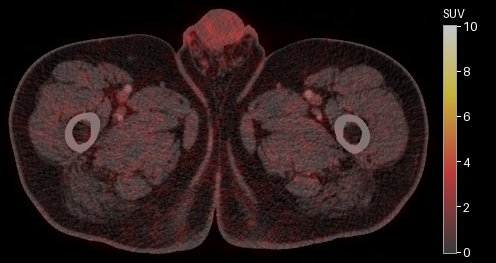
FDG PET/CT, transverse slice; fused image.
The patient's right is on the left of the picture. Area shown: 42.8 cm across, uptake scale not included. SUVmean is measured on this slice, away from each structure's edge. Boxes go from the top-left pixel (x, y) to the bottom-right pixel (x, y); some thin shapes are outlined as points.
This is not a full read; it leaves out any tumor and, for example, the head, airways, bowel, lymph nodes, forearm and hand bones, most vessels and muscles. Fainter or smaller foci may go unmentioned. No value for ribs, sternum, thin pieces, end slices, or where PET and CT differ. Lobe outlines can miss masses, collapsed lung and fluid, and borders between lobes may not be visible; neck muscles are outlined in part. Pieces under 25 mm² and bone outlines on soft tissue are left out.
Upper thighs.
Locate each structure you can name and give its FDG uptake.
Anatomy and uptake:
Left gluteus maximus: (313, 170) to (367, 212); SUVmean about 0.6
Right gluteus maximus: (67, 175) to (112, 214); SUVmean about 0.5
Left femur: (334, 114) to (369, 153); SUVmean about 0.6
Right femur: (65, 112) to (99, 152); SUVmean about 0.8